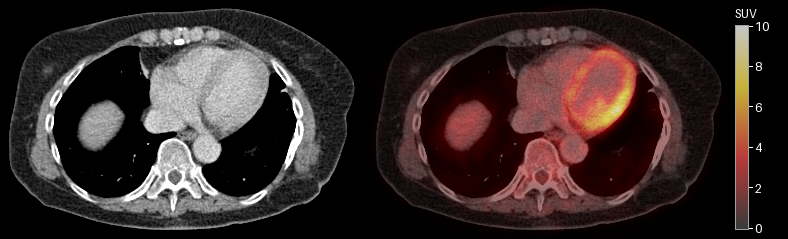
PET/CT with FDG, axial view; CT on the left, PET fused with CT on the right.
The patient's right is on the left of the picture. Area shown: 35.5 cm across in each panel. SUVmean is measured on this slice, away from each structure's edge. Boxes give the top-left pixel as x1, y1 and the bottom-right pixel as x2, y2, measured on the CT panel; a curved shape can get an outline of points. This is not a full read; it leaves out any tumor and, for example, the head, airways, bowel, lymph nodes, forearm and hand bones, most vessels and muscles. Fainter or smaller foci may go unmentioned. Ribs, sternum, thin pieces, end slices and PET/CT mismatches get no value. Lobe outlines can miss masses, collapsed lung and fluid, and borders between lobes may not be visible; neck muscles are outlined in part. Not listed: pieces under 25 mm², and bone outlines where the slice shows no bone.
Level of the lung bases and upper abdomen.
Liver: x1=83 y1=105 x2=118 y2=144. Left lower lobe, x1=202 y1=92 x2=295 y2=195, SUVmean about 0.8. Right lower lobe, x1=54 y1=97 x2=173 y2=196, SUVmean about 0.8. The right middle lobe is at x1=63 y1=46 x2=149 y2=107, SUVmean about 0.5. Left upper lobe: x1=268 y1=75 x2=292 y2=107. Myocardium outline 236,49 247,49 261,57 269,71 269,88 261,107 249,121 235,130 220,131 211,127 199,113 196,99 213,66: SUVmean about 5.2. Right atrium x1=151 y1=74 x2=193 y2=122: SUVmean about 1.7. Left ventricle x1=205 y1=57 x2=261 y2=122: SUVmean about 3.0. The right ventricle is at x1=166 y1=45 x2=233 y2=99, SUVmean about 1.8. The aorta is at x1=193 y1=135 x2=221 y2=162, SUVmean about 1.9. Inferior vena cava x1=145 y1=109 x2=184 y2=131: SUVmean about 1.5. Left deep back muscles, x1=177 y1=194 x2=225 y2=213, SUVmean about 1.1. The right deep back muscles are at x1=130 y1=196 x2=169 y2=213, SUVmean about 1.0. The sternum is at x1=175 y1=38 x2=184 y2=43. The vertebrae (parts of two levels) are at x1=146 y1=139 x2=199 y2=198 and x1=171 y1=194 x2=176 y2=208, SUVmean about 2.3. The right ribs are at x1=63 y1=69 x2=79 y2=84 and x1=49 y1=91 x2=61 y2=107 and x1=46 y1=115 x2=53 y2=131 and x1=53 y1=145 x2=59 y2=164 and x1=125 y1=167 x2=157 y2=200 and x1=71 y1=185 x2=95 y2=202. Left ribs at x1=273 y1=63 x2=290 y2=85 and x1=293 y1=99 x2=301 y2=121 and x1=294 y1=122 x2=302 y2=141 and x1=285 y1=143 x2=295 y2=168 and x1=194 y1=167 x2=216 y2=194 and x1=240 y1=191 x2=266 y2=204.